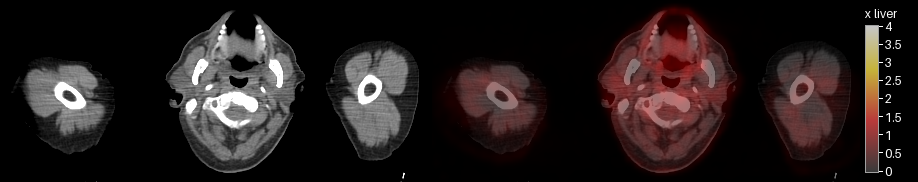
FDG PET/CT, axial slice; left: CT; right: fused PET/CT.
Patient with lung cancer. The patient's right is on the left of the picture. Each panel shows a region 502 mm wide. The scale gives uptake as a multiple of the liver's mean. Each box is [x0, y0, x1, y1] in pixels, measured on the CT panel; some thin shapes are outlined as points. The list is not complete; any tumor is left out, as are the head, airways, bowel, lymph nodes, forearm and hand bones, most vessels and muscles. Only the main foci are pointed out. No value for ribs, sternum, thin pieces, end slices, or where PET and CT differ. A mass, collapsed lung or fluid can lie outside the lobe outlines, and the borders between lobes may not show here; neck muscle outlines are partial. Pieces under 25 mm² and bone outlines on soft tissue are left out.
Level of the upper cervical spine.
The left humerus is at [358, 74, 381, 103], mean uptake 0.5 times the liver's. Right humerus, [53, 81, 84, 108], mean uptake 0.3 times the liver's. Cervical vertebrae (parts of two levels): outline 228,93 231,93 228,106 221,113 233,122 248,120 238,127 228,126 214,111 203,108 208,98 and [231, 93, 245, 105] and [245, 96, 257, 111].